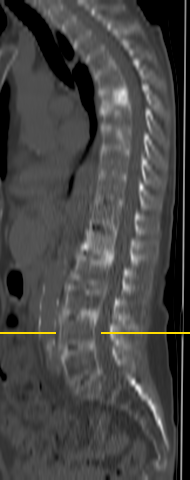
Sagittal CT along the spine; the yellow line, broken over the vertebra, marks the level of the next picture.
Level: L4.
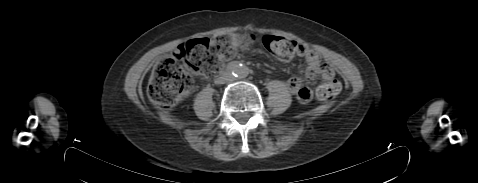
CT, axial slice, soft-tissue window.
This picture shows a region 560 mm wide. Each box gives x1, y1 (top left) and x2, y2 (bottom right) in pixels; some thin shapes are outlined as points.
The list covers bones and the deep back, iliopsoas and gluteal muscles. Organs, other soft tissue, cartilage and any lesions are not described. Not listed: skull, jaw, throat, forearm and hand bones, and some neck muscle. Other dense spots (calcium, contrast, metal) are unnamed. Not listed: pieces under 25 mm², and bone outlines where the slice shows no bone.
Part of L3 at x1=229 y1=127 x2=237 y2=133. L4 vertebra at x1=208 y1=82 x2=264 y2=152. The part of L5 is at x1=258 y1=117 x2=265 y2=124. Left deep back muscles at x1=250 y1=127 x2=298 y2=157. The right deep back muscles are at x1=186 y1=131 x2=239 y2=159. Left psoas: x1=267 y1=82 x2=289 y2=113. The right psoas is at x1=194 y1=88 x2=215 y2=119.